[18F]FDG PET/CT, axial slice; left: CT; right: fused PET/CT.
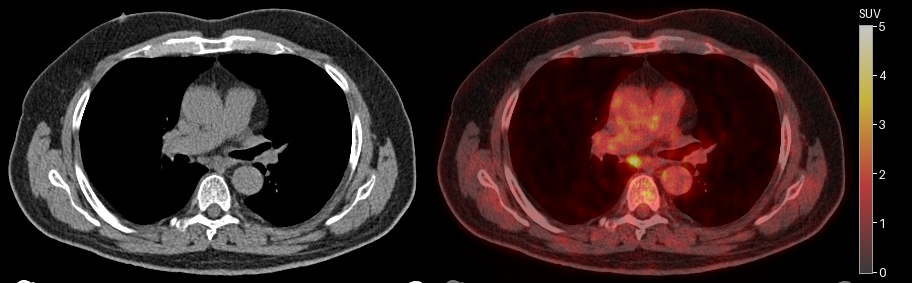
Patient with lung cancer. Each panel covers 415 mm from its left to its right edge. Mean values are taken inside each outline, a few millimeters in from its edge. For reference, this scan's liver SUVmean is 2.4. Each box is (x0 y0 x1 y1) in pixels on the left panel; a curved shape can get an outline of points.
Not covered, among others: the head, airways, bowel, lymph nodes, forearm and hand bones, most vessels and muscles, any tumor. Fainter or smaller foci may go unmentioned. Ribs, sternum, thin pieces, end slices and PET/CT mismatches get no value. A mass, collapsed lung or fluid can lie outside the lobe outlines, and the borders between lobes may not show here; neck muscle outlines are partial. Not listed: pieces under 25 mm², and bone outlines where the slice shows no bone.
Thoracic level.
Left lower lobe (245 157 346 225): SUVmean 0.5, well below the liver. Right lower lobe (90 157 206 224): SUVmean 0.5, well below the liver. Left upper lobe (219 54 351 160): SUVmean 0.4, well below the liver. Right upper lobe (81 58 212 176): SUVmean 0.4, well below the liver. The aorta is at (182 88 221 123) and (231 166 263 194), SUVmean 1.8, below the liver. Pulmonary artery, (167 88 254 153) and (267 152 277 163), SUVmean 1.8, below the liver. Left deep back muscles, (216 226 261 247), SUVmean 1.0. The right deep back muscles are at (164 225 206 247), SUVmean 1.0. Left scapula: outline 371,178 374,179 373,185 366,197 359,199 341,217 328,223 330,218 340,214 353,203 358,189. Right scapula at outline 51,170 55,170 68,186 73,202 98,224 90,221 72,204 69,194 64,188 51,182 49,178. The sternum is at (198 37 230 52). Vertebrae (parts of two levels), (198 175 229 211) and (176 214 238 230) and (207 229 215 237), SUVmean 2.3. Right ribs: (124 45 150 57) and (73 91 89 130) and outline 76,166 101,205 122,226 135,231 119,230 94,210 79,183. Left ribs at (278 46 290 53) and (325 66 347 91) and (350 117 360 173).
Focal uptake in the chest, near the midline, next to the right lower lobe and the pulmonary artery, at (200 156 209 165): peak SUV 4.3 in this picture.